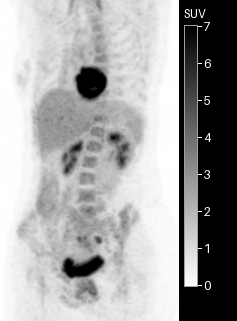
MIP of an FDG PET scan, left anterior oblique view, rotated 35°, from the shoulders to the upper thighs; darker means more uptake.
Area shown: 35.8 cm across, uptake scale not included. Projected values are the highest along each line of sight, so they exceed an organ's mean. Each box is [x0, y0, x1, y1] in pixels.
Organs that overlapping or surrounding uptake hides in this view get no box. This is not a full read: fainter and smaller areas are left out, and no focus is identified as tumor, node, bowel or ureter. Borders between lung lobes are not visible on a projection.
Heart [56, 59, 108, 108]: peak above SUV 7, the top of the scale. Liver, [32, 88, 125, 159], projected value about SUV 2.6. Spleen [108, 103, 145, 146]: projected value about SUV 2.0. Left kidney, [100, 130, 137, 171], peak SUV 6.9 in this picture. The right kidney is at [56, 137, 88, 177], peak SUV 6.8 in this picture. Urinary bladder, [59, 253, 106, 279], peak above SUV 7, the top of the scale.
Further increased uptake at [88, 286, 96, 296] and [94, 236, 102, 243] (highest among them: peak SUV 5.3 in this picture) lies outside the named organs, though on this projection it may overlap them.